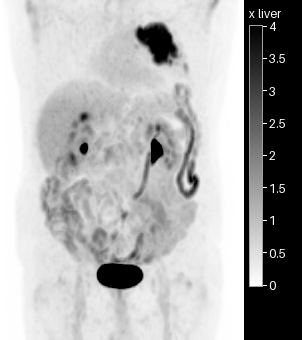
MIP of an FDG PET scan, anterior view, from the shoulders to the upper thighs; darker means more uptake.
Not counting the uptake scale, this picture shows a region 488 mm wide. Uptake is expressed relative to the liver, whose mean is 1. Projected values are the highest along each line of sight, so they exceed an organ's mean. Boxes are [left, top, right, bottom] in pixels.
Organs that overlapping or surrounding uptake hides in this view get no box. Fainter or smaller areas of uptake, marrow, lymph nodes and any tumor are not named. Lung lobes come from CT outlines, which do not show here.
From top to bottom:
- Liver: [35, 79, 132, 178]; projected value about 1.1 x the liver's mean
- Right kidney: [59, 107, 98, 173]; peak above 4 times the liver's mean, the top of the scale
- Left kidney: [138, 114, 184, 175]; peak above 4 times the liver's mean, the top of the scale
- Urinary bladder: [95, 259, 144, 290]; peak above 4 times the liver's mean, the top of the scale
An area of increased uptake lies in the chest, left of the midline, covering [133, 22, 179, 68]; peak above 4 times the liver's mean, the top of the scale.
Further increased uptake at [176, 127, 199, 198], [143, 152, 150, 183], [92, 229, 106, 243], [127, 247, 139, 260], [61, 207, 77, 215] and [136, 232, 143, 245] (highest among them: peak above 4 times the liver's mean, the top of the scale) lies outside the named organs, though on this projection it may overlap them.